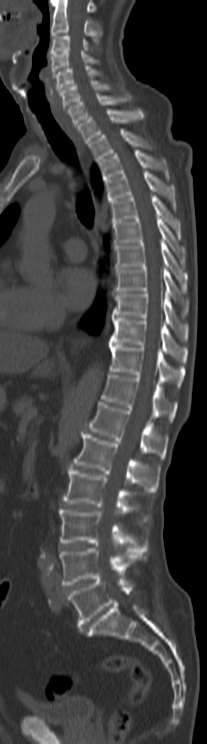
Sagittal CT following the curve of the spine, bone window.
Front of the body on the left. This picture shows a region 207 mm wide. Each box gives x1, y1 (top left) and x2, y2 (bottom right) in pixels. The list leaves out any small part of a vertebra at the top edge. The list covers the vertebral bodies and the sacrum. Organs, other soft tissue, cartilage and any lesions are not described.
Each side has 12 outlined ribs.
Levels are numbered from the top of the neck down, with 7 cervical, then 12 thoracic (whether or not they carry ribs), then lumbar. Counted this way, this spine has six lumbar vertebrae, the last being L6. Other ways of numbering can give other names.
C2 at x1=51 y1=0 x2=68 y2=35 (only partly shown). C3: x1=53 y1=36 x2=69 y2=50. C4 at x1=53 y1=54 x2=68 y2=68. The C5 vertebra is at x1=57 y1=71 x2=71 y2=86. C6: x1=62 y1=87 x2=79 y2=101. C7: x1=69 y1=104 x2=86 y2=120. The T1 vertebra is at x1=79 y1=120 x2=98 y2=138. T2 at x1=91 y1=139 x2=109 y2=158. T3: x1=101 y1=158 x2=121 y2=176. The T4 vertebra is at x1=106 y1=179 x2=128 y2=199. T5 at x1=111 y1=200 x2=136 y2=221. The T6 vertebra is at x1=114 y1=222 x2=142 y2=242. The T7 vertebra is at x1=117 y1=246 x2=144 y2=266. T8: x1=119 y1=270 x2=146 y2=290. The T9 vertebra is at x1=117 y1=294 x2=146 y2=317. T10 at x1=113 y1=319 x2=144 y2=343. The T11 vertebra is at x1=111 y1=345 x2=144 y2=372. T12 at x1=103 y1=375 x2=138 y2=404. L1: x1=95 y1=405 x2=128 y2=437. L2: x1=77 y1=436 x2=115 y2=470. L3: x1=65 y1=471 x2=104 y2=503. The L4 vertebra is at x1=62 y1=510 x2=100 y2=542. L5: x1=62 y1=549 x2=99 y2=583. The L6 vertebra is at x1=70 y1=582 x2=109 y2=620. Sacrum and coccyx at x1=87 y1=600 x2=184 y2=725.